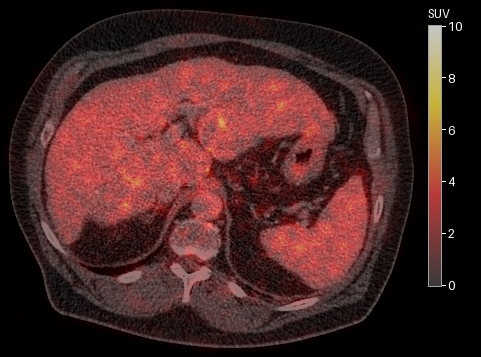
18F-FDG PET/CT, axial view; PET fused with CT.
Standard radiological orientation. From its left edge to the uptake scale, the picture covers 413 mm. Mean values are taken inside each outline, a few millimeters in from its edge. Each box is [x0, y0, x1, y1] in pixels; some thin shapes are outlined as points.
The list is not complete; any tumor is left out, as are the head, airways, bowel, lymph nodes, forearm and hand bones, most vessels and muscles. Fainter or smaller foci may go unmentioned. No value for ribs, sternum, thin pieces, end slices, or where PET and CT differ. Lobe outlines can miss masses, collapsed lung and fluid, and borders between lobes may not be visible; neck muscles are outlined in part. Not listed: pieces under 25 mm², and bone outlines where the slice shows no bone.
The slice passes through the abdomen.
| Structure | Location | Uptake |
|---|---|---|
| left adrenal gland | [248, 201, 259, 220] | - |
| right adrenal gland | [143, 203, 162, 222] | - |
| liver | [44, 56, 334, 243] | SUVmean 2.8 |
| right lower lobe | [94, 267, 125, 274] | - |
| spleen | [261, 175, 367, 288] | SUVmean 3.0 |
| stomach | [283, 132, 328, 185] | SUVmean 2.1; within 1 cm of its outline or inside it: peak SUV 4.5 in this picture |
| aorta | [191, 190, 222, 219] | SUVmean 2.5 |
| inferior vena cava | [157, 175, 184, 202] | SUVmean 2.1 |
| portal and splenic vein | [132, 123, 184, 151] and [178, 103, 202, 125] | SUVmean 2.2 |
| left deep back muscles | [194, 281, 262, 328] | SUVmean 0.8 |
| right deep back muscles | [101, 269, 180, 312] | SUVmean 0.8 |
| vertebrae (parts of two levels) | [177, 249, 213, 259] and [171, 263, 179, 268] and [201, 266, 210, 271] and outline 172,269 182,269 188,275 195,272 208,273 208,277 195,280 188,290 187,302 183,302 185,283 | - |
| right ribs | [41, 123, 51, 143] and [41, 221, 62, 251] and [117, 271, 142, 282] | - |
| left ribs | [375, 195, 382, 220] and [228, 282, 245, 296] and [278, 297, 317, 309] | - |